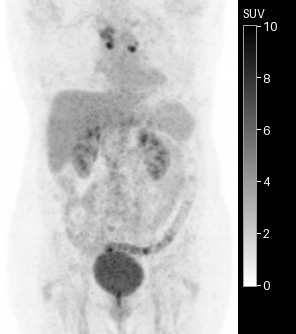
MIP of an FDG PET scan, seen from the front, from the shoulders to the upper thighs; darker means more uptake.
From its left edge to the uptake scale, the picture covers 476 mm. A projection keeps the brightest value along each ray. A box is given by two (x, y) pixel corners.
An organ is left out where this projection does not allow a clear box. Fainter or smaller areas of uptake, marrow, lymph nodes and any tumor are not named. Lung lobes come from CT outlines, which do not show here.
Heart (102, 57)-(171, 99): SUV up to 4.3 here. The liver is at (44, 89)-(148, 181), around SUV 3.5 as projected. Spleen, (138, 95)-(193, 147), around SUV 2.7 as projected. The right kidney is at (65, 122)-(104, 183), SUV up to 7.0 here. Left kidney, (134, 126)-(172, 186), SUV up to 7.2 here.
A focus of increased uptake lies in the chest, near the midline, at (99, 24)-(115, 50); SUV up to 8.6 here. A focus of increased uptake lies in the chest, left of the midline, at (126, 44)-(136, 52); SUV up to 8.5 here. There is a focus of increased uptake over the liver (SUV up to 5.2 here), at (126, 117)-(132, 123).
There is also increased uptake at (92, 242)-(143, 308) and (141, 246)-(149, 255) on this projection (highest among them: SUV up to 8.6 here).